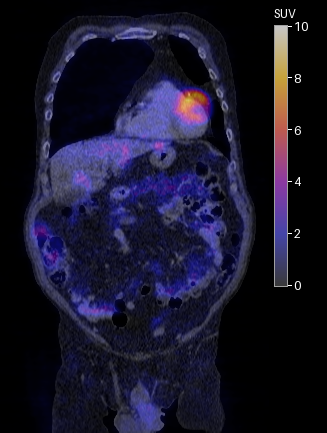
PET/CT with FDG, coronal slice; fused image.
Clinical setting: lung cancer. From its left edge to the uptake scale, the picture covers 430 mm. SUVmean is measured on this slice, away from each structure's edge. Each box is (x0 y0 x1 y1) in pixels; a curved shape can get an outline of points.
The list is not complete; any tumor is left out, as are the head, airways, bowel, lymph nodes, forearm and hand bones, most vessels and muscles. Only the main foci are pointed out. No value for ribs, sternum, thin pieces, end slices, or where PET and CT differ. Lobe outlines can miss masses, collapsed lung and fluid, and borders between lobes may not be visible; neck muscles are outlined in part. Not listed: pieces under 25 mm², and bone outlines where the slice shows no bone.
The plane lies in the front part of the trunk.
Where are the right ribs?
At (82 34 91 40) and (66 52 73 61) and (52 71 59 81) and (47 96 53 100) and (45 111 51 119) and (43 142 49 156).
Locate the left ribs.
At (179 34 187 38) and (198 47 205 57) and (209 69 215 78) and (216 88 222 96) and (221 101 227 111) and (226 129 231 141) and (229 161 234 168).
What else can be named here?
Liver: (50 139 165 200); SUVmean 1.6
Left ventricle: (178 105 203 132); SUVmean 3.6
Myocardium: (166 97 208 138); SUVmean 2.5
Sternum: (123 28 153 38)
Left lower lobe: (212 139 229 158)
Right atrium: (113 101 130 134); SUVmean 1.1
Left upper lobe: (169 36 208 83) and (210 103 225 138) and (209 139 214 141); SUVmean 0.1
Stomach: (149 146 175 168) and (112 186 128 200); SUVmean 1.1
Right ventricle: (129 82 184 140); SUVmean 1.7
Right lower lobe: outline 76,137 81,137 81,140 65,143 49,155 52,141 63,141 64,139 75,139
Right middle lobe: (50 97 123 140); SUVmean 0.3
Gallbladder: (56 191 90 205); SUVmean 0.8
Right upper lobe: (54 39 151 100); SUVmean 0.3